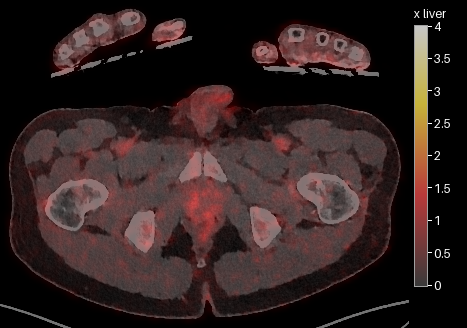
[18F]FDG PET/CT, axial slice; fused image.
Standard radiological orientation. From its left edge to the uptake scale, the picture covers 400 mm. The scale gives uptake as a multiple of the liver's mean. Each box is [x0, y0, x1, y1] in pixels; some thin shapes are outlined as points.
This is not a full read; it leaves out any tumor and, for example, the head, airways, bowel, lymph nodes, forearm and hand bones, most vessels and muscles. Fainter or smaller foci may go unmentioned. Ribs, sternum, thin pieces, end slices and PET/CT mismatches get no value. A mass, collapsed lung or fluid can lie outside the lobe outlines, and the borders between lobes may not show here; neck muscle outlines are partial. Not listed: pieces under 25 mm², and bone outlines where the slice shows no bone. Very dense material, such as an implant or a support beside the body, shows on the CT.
The slice passes through the pelvis.
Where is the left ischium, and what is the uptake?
At [250, 206, 279, 248]; mean uptake 0.5 times the liver's.
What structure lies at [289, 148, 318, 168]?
Left iliopsoas, mean uptake 0.2 times the liver's.
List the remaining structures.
Left femur: [297, 171, 359, 224]; mean uptake 0.2 times the liver's
Right pubic body: [179, 151, 201, 182]; mean uptake 0.6 times the liver's
Left pubic body: [203, 151, 225, 182]; mean uptake 0.4 times the liver's
Right femur: [45, 177, 107, 230]; mean uptake 0.2 times the liver's
Left gluteus maximus: [218, 224, 357, 293]; mean uptake 0.2 times the liver's
Right ischium: [125, 211, 155, 252]; mean uptake 0.5 times the liver's
Right iliopsoas: [87, 151, 114, 176]; mean uptake 0.2 times the liver's
Right gluteus maximus: [47, 229, 188, 296]; mean uptake 0.2 times the liver's